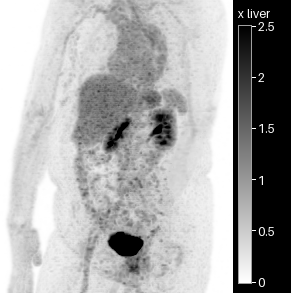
MIP of an FDG PET scan, seen from 45° left of the front (left anterior oblique), from the shoulders to the upper thighs; darker means more uptake.
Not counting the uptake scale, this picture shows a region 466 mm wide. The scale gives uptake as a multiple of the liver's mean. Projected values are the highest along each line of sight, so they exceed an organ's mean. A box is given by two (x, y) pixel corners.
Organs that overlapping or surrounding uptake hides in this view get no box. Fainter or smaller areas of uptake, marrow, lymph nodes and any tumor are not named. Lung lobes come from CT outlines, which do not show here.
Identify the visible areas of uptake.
[{"structure": "liver", "location": "(68, 72)-(141, 151)", "uptake": "projected value about 1.2 x the liver's mean"}, {"structure": "spleen", "location": "(157, 85)-(189, 118)", "uptake": "projected value about 0.9 x the liver's mean"}, {"structure": "left kidney", "location": "(145, 107)-(177, 151)", "uptake": "peak above 2.5 times the liver's mean, the top of the scale"}, {"structure": "right kidney", "location": "(97, 114)-(133, 157)", "uptake": "peak above 2.5 times the liver's mean, the top of the scale"}, {"structure": "urinary bladder", "location": "(106, 230)-(145, 259)", "uptake": "peak above 2.5 times the liver's mean, the top of the scale"}]